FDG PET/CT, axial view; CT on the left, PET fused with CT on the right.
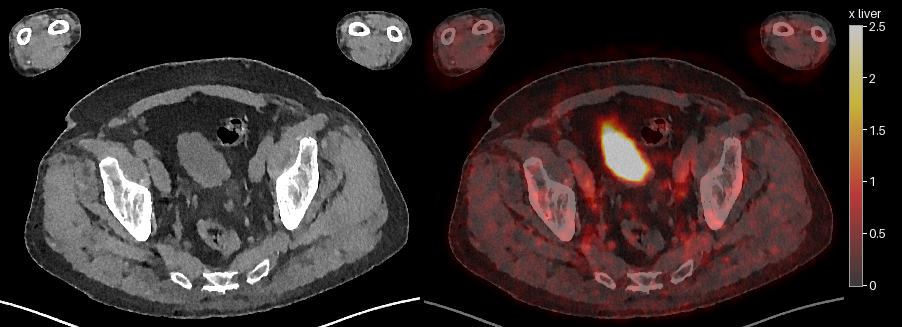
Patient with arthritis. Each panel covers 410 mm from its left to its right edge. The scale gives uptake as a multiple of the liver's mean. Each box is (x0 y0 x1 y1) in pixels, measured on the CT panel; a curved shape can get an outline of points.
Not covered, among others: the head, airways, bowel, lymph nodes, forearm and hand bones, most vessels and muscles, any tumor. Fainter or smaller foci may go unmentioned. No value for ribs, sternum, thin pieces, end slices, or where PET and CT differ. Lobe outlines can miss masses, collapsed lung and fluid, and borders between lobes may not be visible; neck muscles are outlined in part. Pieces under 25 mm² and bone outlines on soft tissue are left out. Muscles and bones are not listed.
The slice passes through the pelvis.
| Structure | Location | Uptake |
|---|---|---|
| urinary bladder | (178 131 230 187) | peak above 2.5 times the liver's mean, the top of the scale |
| left external iliac or femoral artery | (260 133 274 154) | - |
| right external iliac or femoral artery | (134 139 151 157) | - |
| left external iliac vein | (249 147 265 180) | mean uptake 0.6 times the liver's |
| right external iliac vein | (147 156 170 191) | mean uptake 0.7 times the liver's |